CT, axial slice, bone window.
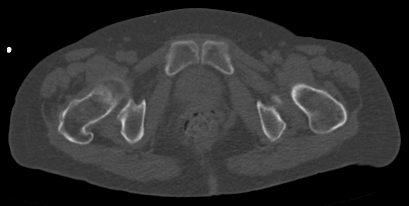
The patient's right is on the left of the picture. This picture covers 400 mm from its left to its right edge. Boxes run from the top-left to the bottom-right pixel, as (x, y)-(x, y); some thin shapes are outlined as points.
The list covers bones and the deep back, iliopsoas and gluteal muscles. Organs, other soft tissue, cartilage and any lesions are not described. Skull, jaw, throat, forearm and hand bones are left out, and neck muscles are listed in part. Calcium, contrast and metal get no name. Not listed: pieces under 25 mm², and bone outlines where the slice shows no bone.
Pelvic level.
[{"structure": "left pubic bone", "location": "(202, 41)-(233, 74)"}, {"structure": "left ischium", "location": "(257, 101)-(285, 141)"}, {"structure": "right ischium", "location": "(117, 99)-(145, 144)"}, {"structure": "right pubic bone", "location": "(165, 41)-(198, 75)"}, {"structure": "left femur", "location": "(291, 82)-(346, 134)"}, {"structure": "right femur", "location": "(58, 78)-(120, 144)"}, {"structure": "left gluteus maximus", "location": "(229, 136)-(335, 174)"}, {"structure": "right gluteus maximus", "location": "(66, 145)-(178, 180)"}, {"structure": "left iliopsoas", "location": "(283, 55)-(311, 78)"}, {"structure": "right iliopsoas", "location": "(86, 56)-(118, 77)"}]